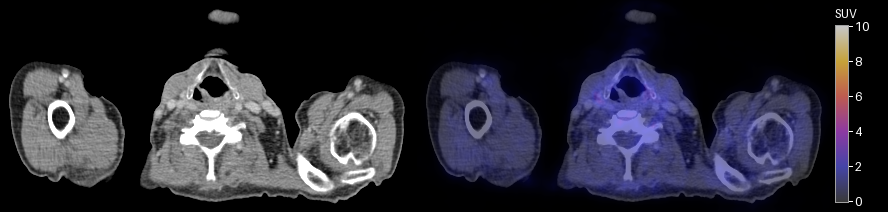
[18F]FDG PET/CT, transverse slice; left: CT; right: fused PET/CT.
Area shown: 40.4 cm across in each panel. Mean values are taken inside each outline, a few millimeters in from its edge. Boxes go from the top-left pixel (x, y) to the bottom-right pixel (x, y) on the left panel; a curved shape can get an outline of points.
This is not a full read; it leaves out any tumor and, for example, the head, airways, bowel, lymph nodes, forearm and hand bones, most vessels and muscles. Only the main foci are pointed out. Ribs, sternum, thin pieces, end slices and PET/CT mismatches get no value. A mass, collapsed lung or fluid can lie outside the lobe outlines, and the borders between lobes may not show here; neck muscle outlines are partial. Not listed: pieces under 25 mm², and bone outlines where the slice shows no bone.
Level of the lower cervical spine.
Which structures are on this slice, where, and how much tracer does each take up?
Outlined structures:
- Left deep back muscles (part): (219, 151) to (247, 178); SUVmean 1.0
- Right deep back muscles (part): (176, 151) to (202, 178); SUVmean 1.1
- Left clavicle: (296, 154) to (331, 190); SUVmean 1.4
- Left humerus: (329, 112) to (376, 166); SUVmean 1.0
- Right humerus: (48, 100) to (74, 138); SUVmean 0.5
- Left scapula: (343, 167) to (374, 183); SUVmean 0.7
- Cervical vertebrae (parts of three levels): (201, 110) to (218, 116) and outline (197, 115) (201, 121) (208, 123) (222, 115) (227, 127) (240, 123) (244, 126) (225, 133) (219, 130) (198, 130) (193, 137) (197, 144) (181, 141) (184, 133) (181, 130) (190, 129) and outline (232, 131) (239, 132) (239, 136) (232, 136) (223, 142) (219, 150) (213, 155) (213, 178) (208, 178) (209, 157) (203, 148) (216, 148) (225, 139) (226, 134) and (228, 136) to (239, 141)